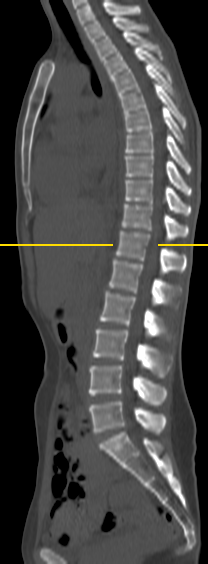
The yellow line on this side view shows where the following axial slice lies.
The line crosses the T12 vertebral body.
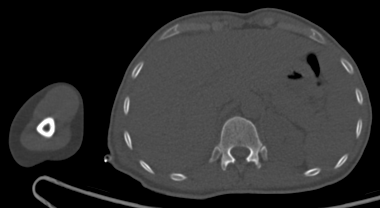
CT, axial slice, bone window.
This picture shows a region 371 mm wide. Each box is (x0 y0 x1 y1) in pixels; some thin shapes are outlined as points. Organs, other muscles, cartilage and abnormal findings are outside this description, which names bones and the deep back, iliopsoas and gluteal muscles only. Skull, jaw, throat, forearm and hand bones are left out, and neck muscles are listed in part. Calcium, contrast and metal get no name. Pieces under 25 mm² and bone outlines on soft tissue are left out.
T12 vertebra at (219 117 261 170). The left 6th rib is at (310 29 323 41). Left 7th rib: (341 58 352 72). Left 8th rib: (356 89 361 103). The left 9th rib is at (356 118 361 137). Left 10th rib at (335 153 347 168). Left 11th rib: (305 169 320 175). Left 12th rib: (260 146 267 159). Right 6th rib: (161 24 178 38). Right 7th rib: (131 61 143 77). Right 8th rib at (124 96 129 112). Right 9th rib at (124 130 130 148). Right 10th rib: (139 159 152 172). Right 11th rib at (170 173 185 180). Right 12th rib: (209 147 220 161). Right humerus at (36 117 55 138). Left deep back muscles at (245 166 297 186). Right deep back muscles at (193 166 238 186).